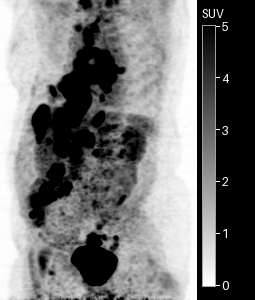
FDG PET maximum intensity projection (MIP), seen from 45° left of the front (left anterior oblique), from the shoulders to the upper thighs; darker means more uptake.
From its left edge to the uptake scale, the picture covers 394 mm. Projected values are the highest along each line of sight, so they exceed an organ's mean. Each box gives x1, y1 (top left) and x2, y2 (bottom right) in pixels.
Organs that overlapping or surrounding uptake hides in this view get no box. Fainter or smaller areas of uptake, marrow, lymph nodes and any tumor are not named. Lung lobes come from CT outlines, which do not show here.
Spleen, x1=113 y1=112 x2=156 y2=137, around SUV 2.9 as projected. Left kidney, x1=114 y1=122 x2=150 y2=173, peak above the display maximum of SUV 5. Right kidney, x1=60 y1=123 x2=94 y2=185, peak above the display maximum of SUV 5.
Increased uptake in the lower chest or upper abdomen, right of the midline covers x1=31 y1=104 x2=66 y2=138 (peak above the display maximum of SUV 5). Increased uptake in the chest covers x1=55 y1=25 x2=118 y2=123 (peak above the display maximum of SUV 5). Focal uptake in the lower neck, right of the midline, at x1=77 y1=0 x2=93 y2=11: peak above the display maximum of SUV 5. A focus of increased uptake lies in the region below the hip bones, near the midline, at x1=103 y1=293 x2=115 y2=299; peak above the display maximum of SUV 5. Focal uptake over the spine, at x1=115 y1=66 x2=126 y2=74: peak above the display maximum of SUV 5. A focus of increased uptake lies in the right lung field, in or next to the lower lobe of the right lung, at x1=47 y1=85 x2=60 y2=98; peak above the display maximum of SUV 5. Uptake next to a vertebra can come from degenerative change or muscle, though infection, inflammation or a tumor can look alike.
Further increased uptake at x1=115 y1=194 x2=126 y2=205 (peak above the display maximum of SUV 5) lies outside the named organs, though on this projection it may overlap them. There is also increased uptake at x1=69 y1=245 x2=118 y2=286, x1=28 y1=176 x2=73 y2=227, x1=52 y1=128 x2=96 y2=162, x1=85 y1=231 x2=107 y2=246 and x1=45 y1=162 x2=64 y2=179 on this projection (brightest of these: peak above the display maximum of SUV 5).